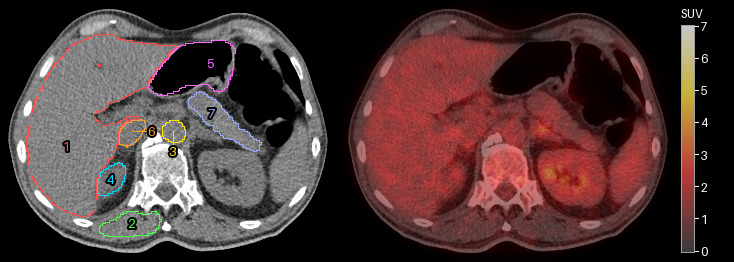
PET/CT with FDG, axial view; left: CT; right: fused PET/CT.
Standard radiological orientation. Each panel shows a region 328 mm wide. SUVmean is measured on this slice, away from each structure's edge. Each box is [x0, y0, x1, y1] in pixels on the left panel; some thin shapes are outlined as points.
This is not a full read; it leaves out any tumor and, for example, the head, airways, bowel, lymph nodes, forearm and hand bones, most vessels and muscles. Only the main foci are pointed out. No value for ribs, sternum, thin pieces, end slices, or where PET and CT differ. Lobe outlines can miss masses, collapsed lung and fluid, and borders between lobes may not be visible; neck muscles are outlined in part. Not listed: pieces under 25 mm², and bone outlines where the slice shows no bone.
Abdomen.
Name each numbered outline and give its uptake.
1: liver, SUVmean 1.8
2: right deep back muscles, SUVmean 0.9
3: aorta, SUVmean 1.8
4: right kidney
5: stomach, SUVmean 0.2
6: inferior vena cava, SUVmean 1.8
7: pancreas, SUVmean 1.5
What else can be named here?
Left adrenal gland: [194, 125, 218, 139]
Left kidney: [197, 149, 264, 205]; SUVmean 2.3
Spleen: [270, 126, 307, 201]; SUVmean 2.0
Portal and splenic vein: [116, 105, 144, 116]
Left deep back muscles: [173, 211, 233, 238]; SUVmean 0.7
Vertebrae (parts of two levels): [140, 134, 195, 213] and [163, 223, 168, 228]; SUVmean 2.2
Right ribs: [40, 57, 53, 75] and [25, 100, 30, 115] and [17, 140, 24, 161] and [127, 184, 143, 206] and [36, 189, 51, 207] and [74, 218, 92, 226]
Left ribs: [291, 57, 302, 78] and [306, 100, 310, 111] and [313, 137, 319, 155] and [189, 182, 203, 203] and [290, 186, 305, 205] and [240, 221, 259, 227]